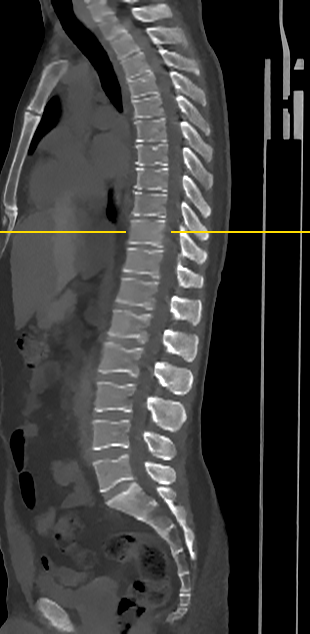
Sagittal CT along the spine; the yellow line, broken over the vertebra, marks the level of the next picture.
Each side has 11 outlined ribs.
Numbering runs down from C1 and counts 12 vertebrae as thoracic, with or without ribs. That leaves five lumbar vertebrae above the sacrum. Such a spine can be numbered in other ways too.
Level: T10.
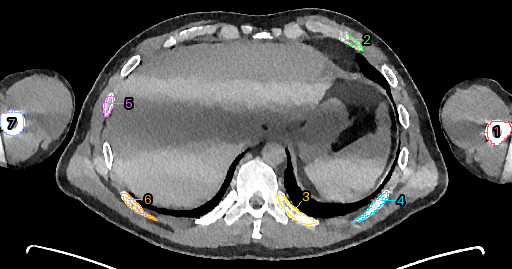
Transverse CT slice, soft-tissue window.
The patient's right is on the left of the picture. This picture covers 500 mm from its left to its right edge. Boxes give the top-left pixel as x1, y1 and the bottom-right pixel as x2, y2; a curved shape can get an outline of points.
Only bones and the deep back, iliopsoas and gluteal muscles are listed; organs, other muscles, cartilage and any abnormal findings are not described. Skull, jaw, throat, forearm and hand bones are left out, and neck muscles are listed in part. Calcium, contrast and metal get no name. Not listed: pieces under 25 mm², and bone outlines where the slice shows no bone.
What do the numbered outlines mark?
1: left humerus
2: left 5th rib
3: left 10th rib
4: left 9th rib
5: right 7th rib
6: right 9th rib
7: right humerus
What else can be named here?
Part of T9: x1=252 y1=222 x2=260 y2=238
T10 vertebra: x1=226 y1=161 x2=287 y2=224
Left 6th rib: x1=381 y1=67 x2=397 y2=87
Left 7th rib: x1=398 y1=105 x2=408 y2=127
Left 8th rib: x1=398 y1=148 x2=407 y2=169
Right 5th rib: x1=163 y1=37 x2=174 y2=46
Right 6th rib: x1=121 y1=56 x2=139 y2=75
Right 8th rib: x1=103 y1=144 x2=113 y2=169
Right 10th rib: outline 233,192 235,193 234,201 226,205 216,220 198,226 193,224 195,219 214,210
Sternum: x1=254 y1=33 x2=271 y2=38
Left deep back muscles: x1=261 y1=219 x2=322 y2=246
Right deep back muscles: x1=194 y1=217 x2=251 y2=241